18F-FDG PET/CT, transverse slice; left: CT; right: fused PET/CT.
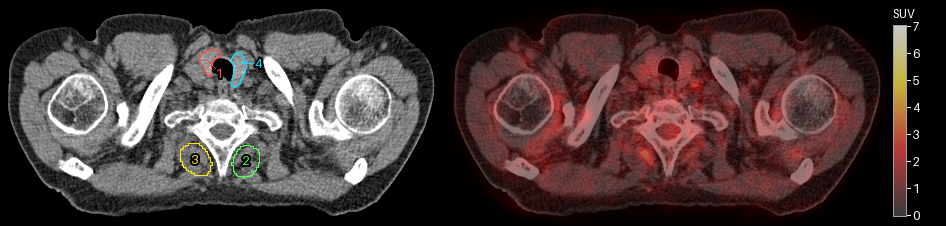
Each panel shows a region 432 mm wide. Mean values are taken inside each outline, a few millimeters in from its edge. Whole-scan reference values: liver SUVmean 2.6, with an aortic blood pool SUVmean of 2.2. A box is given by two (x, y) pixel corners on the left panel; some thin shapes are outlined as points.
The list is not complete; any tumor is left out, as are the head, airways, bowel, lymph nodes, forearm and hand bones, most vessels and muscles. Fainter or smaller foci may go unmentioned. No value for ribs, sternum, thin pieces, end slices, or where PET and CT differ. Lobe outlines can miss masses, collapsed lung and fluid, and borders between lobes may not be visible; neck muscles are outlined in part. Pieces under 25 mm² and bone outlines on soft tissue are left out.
The slice passes through the thoracic inlet.
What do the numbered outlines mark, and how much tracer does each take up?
1: right lobe of the thyroid, mean SUV 1.5, below the liver
2: left paraspinal muscles, mean SUV 1.3
3: right paraspinal muscles, mean SUV 1.7
4: left lobe of the thyroid, mean SUV 1.7, below the liver
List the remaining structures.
Left clavicle: (263, 55)-(291, 101); mean SUV 0.6
Right clavicle: outline (170, 63) (173, 64) (172, 74) (143, 133) (131, 145) (122, 143) (120, 138) (129, 130) (150, 85); mean SUV 1.0
Left humerus: (335, 75)-(390, 134); mean SUV 0.5
Right humerus: (48, 73)-(107, 134); mean SUV 0.6
Left scapula: (308, 101)-(357, 140) and (345, 158)-(366, 184); mean SUV 1.0
Right scapula: (92, 102)-(134, 139) and (61, 158)-(91, 179); mean SUV 0.9
Vertebrae (parts of two levels): (208, 100)-(236, 107) and outline (206, 111) (241, 111) (244, 122) (258, 129) (258, 133) (248, 134) (235, 146) (224, 176) (219, 175) (216, 159) (208, 146) (183, 127) (201, 122); mean SUV 1.4
Right rib: (165, 107)-(201, 127)
Left rib: (244, 107)-(281, 130)